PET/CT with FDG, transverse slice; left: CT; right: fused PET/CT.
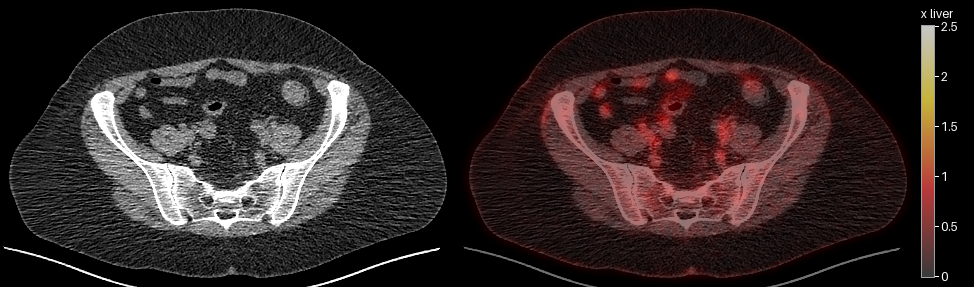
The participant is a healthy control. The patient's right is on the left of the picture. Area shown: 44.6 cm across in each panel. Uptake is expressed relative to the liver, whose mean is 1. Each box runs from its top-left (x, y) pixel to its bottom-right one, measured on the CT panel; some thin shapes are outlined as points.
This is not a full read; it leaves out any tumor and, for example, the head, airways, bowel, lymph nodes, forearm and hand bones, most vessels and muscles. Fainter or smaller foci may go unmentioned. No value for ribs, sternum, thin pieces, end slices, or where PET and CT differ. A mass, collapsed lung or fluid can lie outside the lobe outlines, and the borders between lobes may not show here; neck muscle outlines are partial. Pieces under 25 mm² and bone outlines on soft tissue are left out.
Pelvis.
| Structure | Location | Uptake |
|---|---|---|
| left iliac artery | (270, 121) to (276, 126) | - |
| right iliac artery | (180, 124) to (186, 129) | - |
| left iliac vein | (258, 129) to (269, 143) | - |
| right iliac vein | (186, 130) to (194, 141) | - |
| left deep back muscles | (234, 223) to (259, 234) | - |
| right deep back muscles | (192, 219) to (222, 235) | mean uptake 0.3 times the liver's |
| left gluteus maximus | outline (338, 179) (345, 181) (339, 197) (313, 217) (297, 220) (301, 207) | mean uptake 0.3 times the liver's |
| right gluteus maximus | outline (112, 189) (122, 190) (136, 199) (162, 221) (162, 226) (147, 225) (129, 214) (113, 200) (110, 195) | mean uptake 0.2 times the liver's |
| left gluteus medius | outline (357, 104) (363, 107) (368, 119) (362, 151) (351, 165) (327, 181) (319, 191) (304, 198) (301, 193) (307, 178) (323, 156) (346, 135) | mean uptake 0.3 times the liver's |
| right gluteus medius | outline (86, 127) (96, 130) (146, 179) (153, 193) (151, 202) (143, 202) (98, 166) (84, 141) | mean uptake 0.3 times the liver's |
| left iliopsoas | (269, 99) to (333, 160) | mean uptake 0.3 times the liver's |
| right iliopsoas | (118, 121) to (186, 160) | mean uptake 0.3 times the liver's |
| left ilium | outline (331, 81) (348, 86) (345, 125) (306, 173) (291, 215) (274, 225) (270, 222) (272, 210) (283, 191) (281, 167) (287, 162) (310, 158) (331, 129) (334, 107) (327, 89) | mean uptake 0.4 times the liver's |
| right ilium | outline (106, 90) (114, 98) (112, 117) (126, 145) (146, 161) (169, 166) (173, 179) (171, 188) (179, 201) (182, 225) (174, 225) (163, 217) (146, 173) (98, 126) (90, 101) (97, 93) | mean uptake 0.4 times the liver's |
| sacrum | (170, 166) to (282, 229) | mean uptake 0.4 times the liver's |